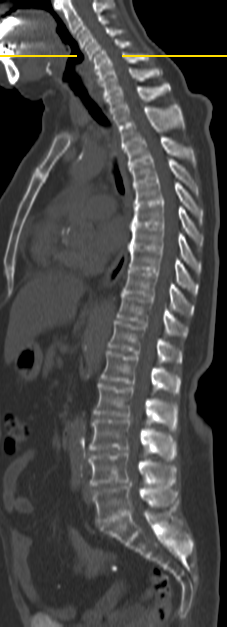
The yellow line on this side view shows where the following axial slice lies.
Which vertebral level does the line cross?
Level: C5.
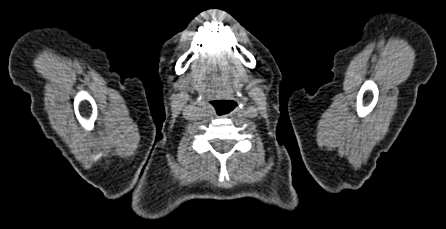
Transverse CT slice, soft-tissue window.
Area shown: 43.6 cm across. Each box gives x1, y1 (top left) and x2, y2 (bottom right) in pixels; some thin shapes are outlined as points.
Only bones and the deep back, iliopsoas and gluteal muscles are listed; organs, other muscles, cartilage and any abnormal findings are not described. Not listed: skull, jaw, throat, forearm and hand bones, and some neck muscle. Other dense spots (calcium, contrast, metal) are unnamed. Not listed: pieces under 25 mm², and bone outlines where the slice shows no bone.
The part of C4 is at x1=213 y1=118 x2=230 y2=124. C5 vertebra: outline 243,125 245,127 236,133 248,134 250,137 236,139 214,136 205,140 207,144 204,140 198,141 200,146 207,146 207,150 194,148 194,141 199,139 196,135 206,133 206,129 200,126 242,128 and x1=234 y1=143 x2=250 y2=151. Part of C6: x1=199 y1=141 x2=233 y2=180 and x1=239 y1=140 x2=248 y2=147. Left humerus: x1=356 y1=81 x2=377 y2=117. Right humerus: x1=74 y1=91 x2=97 y2=131. The right scapula is at x1=93 y1=154 x2=101 y2=160. Left deep back muscles (part) at x1=229 y1=155 x2=247 y2=174. Right deep back muscles (part) at x1=188 y1=155 x2=212 y2=174.